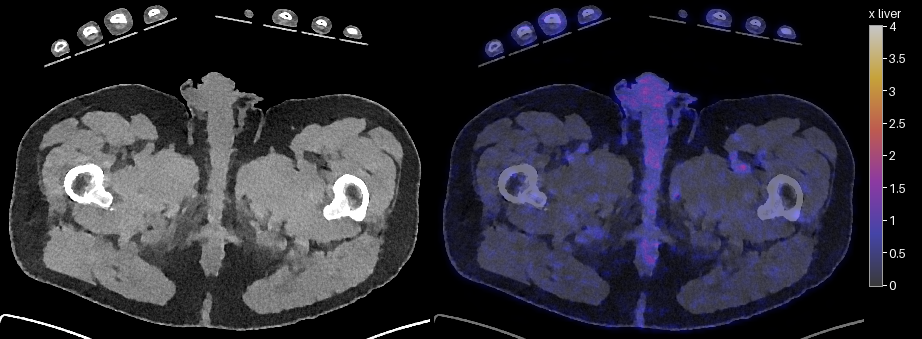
FDG PET/CT, axial slice; CT on the left, PET fused with CT on the right.
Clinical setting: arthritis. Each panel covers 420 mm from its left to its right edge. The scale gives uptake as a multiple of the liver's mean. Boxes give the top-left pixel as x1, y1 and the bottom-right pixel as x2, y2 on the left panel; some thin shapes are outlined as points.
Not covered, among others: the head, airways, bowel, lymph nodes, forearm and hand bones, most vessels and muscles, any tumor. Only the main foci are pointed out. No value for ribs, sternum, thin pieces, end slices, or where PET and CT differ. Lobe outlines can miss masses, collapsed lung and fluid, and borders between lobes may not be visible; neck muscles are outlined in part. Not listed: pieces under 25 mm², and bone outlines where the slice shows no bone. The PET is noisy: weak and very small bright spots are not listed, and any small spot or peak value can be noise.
Upper thighs.
Left gluteus maximus x1=249 y1=237 x2=376 y2=310: mean uptake 0.2 times the liver's. Right gluteus maximus, x1=49 y1=225 x2=170 y2=299, mean uptake 0.2 times the liver's. Left femur x1=324 y1=173 x2=369 y2=219: mean uptake 0.3 times the liver's. Right femur x1=64 y1=162 x2=111 y2=206: mean uptake 0.3 times the liver's.